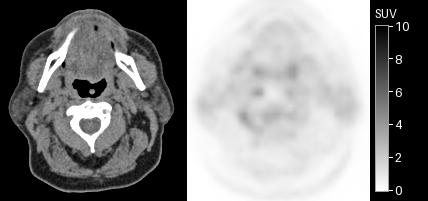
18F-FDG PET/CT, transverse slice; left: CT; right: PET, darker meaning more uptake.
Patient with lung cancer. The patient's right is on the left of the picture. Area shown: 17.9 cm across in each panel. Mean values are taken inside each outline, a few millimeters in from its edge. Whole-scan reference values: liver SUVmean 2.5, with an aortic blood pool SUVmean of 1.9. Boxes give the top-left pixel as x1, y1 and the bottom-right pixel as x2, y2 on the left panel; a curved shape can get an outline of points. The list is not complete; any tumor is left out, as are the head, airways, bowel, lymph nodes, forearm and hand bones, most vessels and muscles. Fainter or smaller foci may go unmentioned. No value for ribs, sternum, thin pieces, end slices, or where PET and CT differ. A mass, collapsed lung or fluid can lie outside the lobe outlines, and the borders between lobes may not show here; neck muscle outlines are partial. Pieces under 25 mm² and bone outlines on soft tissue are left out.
Level of the upper cervical spine.
[{"structure": "cervical vertebra", "location": "x1=67 y1=102 x2=110 y2=150", "uptake": "SUVmean 2.4"}]